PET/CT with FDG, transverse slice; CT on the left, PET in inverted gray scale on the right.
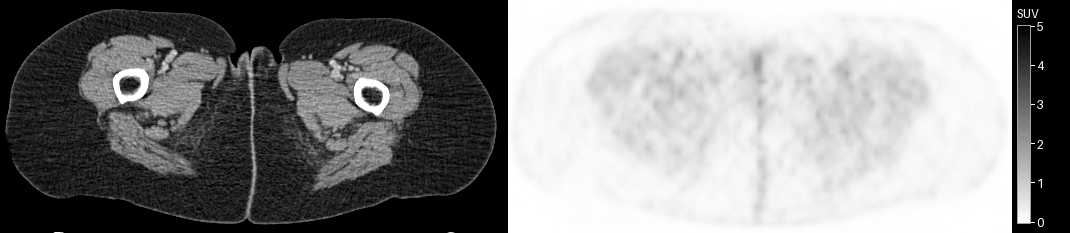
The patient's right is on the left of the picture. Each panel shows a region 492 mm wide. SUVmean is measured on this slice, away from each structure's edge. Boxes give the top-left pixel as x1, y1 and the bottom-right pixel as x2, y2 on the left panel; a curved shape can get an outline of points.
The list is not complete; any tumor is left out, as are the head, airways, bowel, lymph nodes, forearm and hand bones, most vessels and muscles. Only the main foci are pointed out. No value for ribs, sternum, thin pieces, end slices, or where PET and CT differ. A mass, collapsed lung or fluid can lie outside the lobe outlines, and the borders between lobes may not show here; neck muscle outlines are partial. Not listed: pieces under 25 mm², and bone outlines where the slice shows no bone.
Upper thighs.
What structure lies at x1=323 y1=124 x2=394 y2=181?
Left gluteus maximus, SUVmean 0.6.
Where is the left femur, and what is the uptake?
At x1=354 y1=78 x2=389 y2=114; SUVmean 0.8.
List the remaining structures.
Right femur: x1=113 y1=68 x2=148 y2=102; SUVmean 0.7
Right gluteus maximus: x1=106 y1=116 x2=182 y2=171; SUVmean 0.6